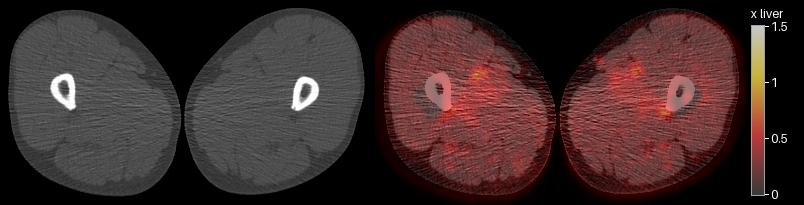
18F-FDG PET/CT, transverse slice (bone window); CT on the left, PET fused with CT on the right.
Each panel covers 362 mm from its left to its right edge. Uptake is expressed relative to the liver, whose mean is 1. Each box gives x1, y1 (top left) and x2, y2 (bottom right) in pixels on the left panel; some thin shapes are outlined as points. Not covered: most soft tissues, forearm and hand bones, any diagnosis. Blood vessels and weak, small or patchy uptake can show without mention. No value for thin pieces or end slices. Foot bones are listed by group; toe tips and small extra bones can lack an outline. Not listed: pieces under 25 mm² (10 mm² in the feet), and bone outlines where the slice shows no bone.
Thighs.
Left femur x1=291 y1=75 x2=319 y2=111: mean uptake 0.2 times the liver's. Right femur x1=50 y1=72 x2=76 y2=110: mean uptake 0.3 times the liver's.